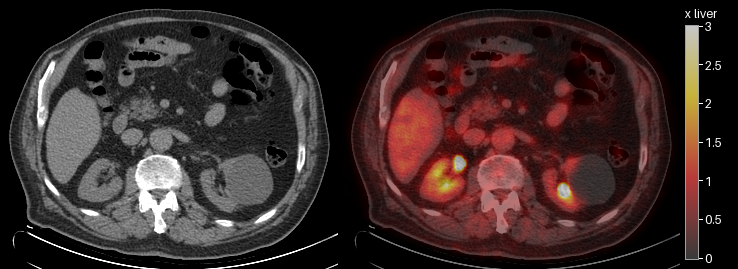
18F-FDG PET/CT, axial view; left: CT; right: fused PET/CT.
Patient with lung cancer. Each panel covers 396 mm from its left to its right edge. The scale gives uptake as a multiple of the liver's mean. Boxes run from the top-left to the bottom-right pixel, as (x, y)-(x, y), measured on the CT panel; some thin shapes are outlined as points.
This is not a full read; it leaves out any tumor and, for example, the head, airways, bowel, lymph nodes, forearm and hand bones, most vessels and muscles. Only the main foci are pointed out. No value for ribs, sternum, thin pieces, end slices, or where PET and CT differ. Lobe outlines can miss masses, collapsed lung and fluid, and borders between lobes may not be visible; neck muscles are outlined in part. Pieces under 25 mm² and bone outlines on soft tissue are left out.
Abdominal level.
| Structure | Location | Uptake |
|---|---|---|
| left kidney | (199, 155)-(270, 211) | - |
| right kidney | (78, 159)-(121, 201) | mean uptake 1.4 times the liver's |
| liver | (46, 88)-(101, 183) | here 1.0 times the whole liver's mean |
| pancreas | (130, 97)-(159, 119) | mean uptake 0.7 times the liver's |
| aorta | (149, 129)-(173, 150) | mean uptake 1.0 times the liver's |
| inferior vena cava | (121, 128)-(142, 143) | mean uptake 0.8 times the liver's |
| left deep back muscles | (165, 207)-(221, 243) | mean uptake 0.4 times the liver's |
| right deep back muscles | (90, 208)-(152, 237) | mean uptake 0.5 times the liver's |
| left psoas | (183, 176)-(190, 194) | - |
| right psoas | (126, 169)-(135, 193) | - |
| vertebrae (parts of two levels) | (136, 155)-(179, 211) and (166, 192)-(178, 210) and (146, 198)-(171, 232) | - |
| right ribs | (37, 107)-(43, 125) and (45, 177)-(57, 195) and (81, 209)-(97, 215) | - |
| left ribs | (298, 148)-(304, 170) and (256, 209)-(275, 223) and (216, 220)-(233, 225) | - |
Increased uptake in or close to the left kidney lies at (216, 183)-(228, 198); peak above 3 times the liver's mean, the top of the scale. On PET there is increased uptake at (92, 170)-(98, 176), (98, 180)-(109, 189) and (112, 156)-(123, 170), in or next to the right kidney (highest among them: peak above 3 times the liver's mean, the top of the scale).